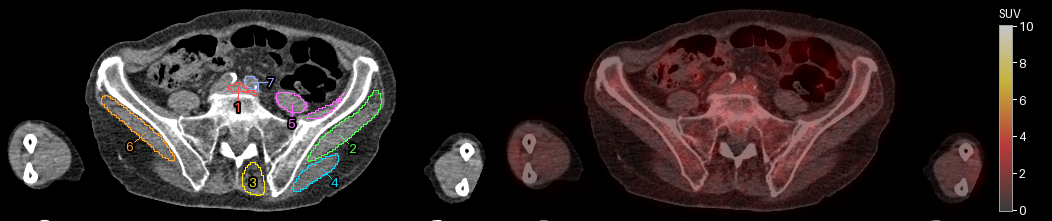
[18F]FDG PET/CT, transverse slice; CT on the left, PET fused with CT on the right.
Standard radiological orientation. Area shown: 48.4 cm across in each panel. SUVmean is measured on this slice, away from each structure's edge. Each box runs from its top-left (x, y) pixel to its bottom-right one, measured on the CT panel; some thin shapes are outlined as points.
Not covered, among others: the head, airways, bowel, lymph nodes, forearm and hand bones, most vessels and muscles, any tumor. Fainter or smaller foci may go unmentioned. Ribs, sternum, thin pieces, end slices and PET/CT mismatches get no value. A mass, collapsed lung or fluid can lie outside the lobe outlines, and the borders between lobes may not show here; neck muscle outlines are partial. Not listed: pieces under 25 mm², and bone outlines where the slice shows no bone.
Pelvic level.
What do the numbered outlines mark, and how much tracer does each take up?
1: left common iliac vein
2: left gluteus medius, mean SUV 0.8
3: left paraspinal muscles, mean SUV 0.9
4: left gluteus maximus, mean SUV 0.9
5: left psoas and iliacus, mean SUV 1.0
6: right gluteus medius, mean SUV 0.9
7: left common iliac artery
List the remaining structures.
Right common iliac artery: (221, 73) to (235, 84)
Right common iliac vein: (210, 81) to (223, 94)
Right paraspinal muscles: (208, 159) to (232, 192); mean SUV 1.1
Right gluteus maximus: (150, 158) to (183, 184); mean SUV 0.6
Right iliopsoas muscle: (138, 92) to (198, 117); mean SUV 1.0
Left iliac bone: outline (358, 56) (371, 58) (377, 65) (363, 100) (318, 135) (298, 164) (292, 180) (273, 197) (267, 181) (271, 167) (287, 151) (301, 129) (302, 121) (323, 118) (341, 103) (352, 84) (355, 75) (353, 62); mean SUV 1.4
Right iliac bone: outline (114, 55) (123, 61) (123, 77) (133, 94) (159, 116) (175, 119) (181, 137) (204, 162) (207, 177) (197, 191) (185, 177) (178, 156) (161, 133) (111, 95) (103, 81) (98, 86) (102, 62); mean SUV 1.4
Sacrum: (178, 93) to (300, 163) and (221, 144) to (257, 166); mean SUV 1.6